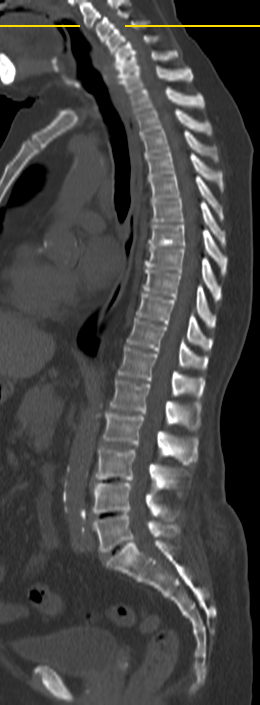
Sagittal CT along the spine; the yellow line, broken over the vertebra, marks the level of the next picture.
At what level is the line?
The line runs through the body of C3.
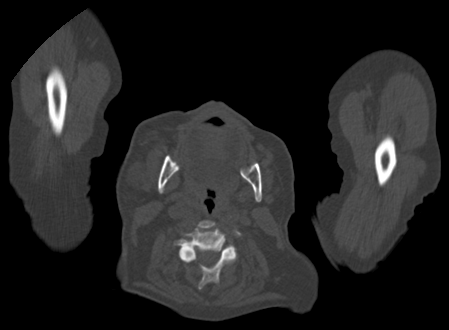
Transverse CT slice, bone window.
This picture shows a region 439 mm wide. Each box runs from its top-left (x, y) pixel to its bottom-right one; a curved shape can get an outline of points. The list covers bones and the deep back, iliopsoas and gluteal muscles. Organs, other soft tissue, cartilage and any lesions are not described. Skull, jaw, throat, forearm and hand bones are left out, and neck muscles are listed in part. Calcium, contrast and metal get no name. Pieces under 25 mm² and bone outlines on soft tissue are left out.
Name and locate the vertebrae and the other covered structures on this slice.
Structures:
- Part of C2: (198, 221) to (214, 228)
- C3 vertebra: (173, 229) to (224, 249) and (235, 230) to (240, 237)
- Part of C4: outline (230, 246) (235, 249) (235, 257) (221, 266) (218, 282) (207, 282) (199, 288) (204, 276) (201, 264) (208, 269) (215, 266) (221, 259) (222, 250) and (179, 246) to (195, 260) and (215, 241) to (223, 249)
- Left humerus: (375, 133) to (396, 184)
- Right humerus: (46, 64) to (66, 132)